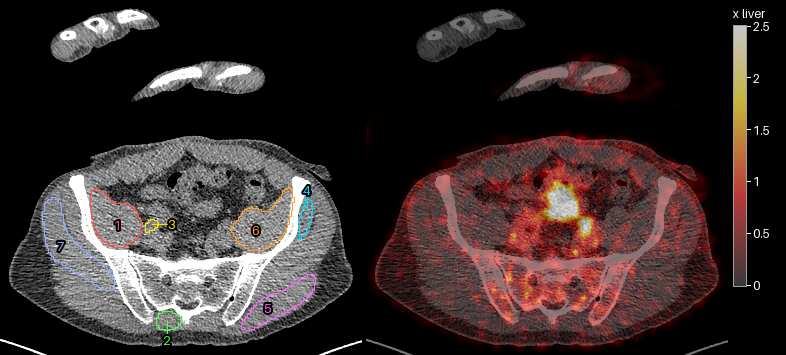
PET/CT with FDG, axial view; CT on the left, PET fused with CT on the right.
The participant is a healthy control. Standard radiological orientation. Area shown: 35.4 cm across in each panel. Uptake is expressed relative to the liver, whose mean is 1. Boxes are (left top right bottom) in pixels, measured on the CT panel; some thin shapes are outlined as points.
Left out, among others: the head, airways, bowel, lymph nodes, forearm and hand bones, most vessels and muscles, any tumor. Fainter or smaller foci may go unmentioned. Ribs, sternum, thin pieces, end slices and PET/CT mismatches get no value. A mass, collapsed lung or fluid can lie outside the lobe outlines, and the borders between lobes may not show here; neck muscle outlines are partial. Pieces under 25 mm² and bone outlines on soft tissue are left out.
Pelvis.
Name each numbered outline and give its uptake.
1: right iliopsoas, mean uptake 0.2 times the liver's
2: right deep back muscles, mean uptake 0.2 times the liver's
3: right iliac artery
4: left gluteus minimus
5: left gluteus maximus, mean uptake 0.2 times the liver's
6: left iliopsoas, mean uptake 0.2 times the liver's
7: right gluteus medius, mean uptake 0.2 times the liver's
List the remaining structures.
Left iliac artery: (224 220 232 230)
Left iliac vein: (213 231 232 248)
Right iliac vein: (144 231 160 245)
Left deep back muscles: (193 313 218 330); mean uptake 0.1 times the liver's
Right gluteus maximus: outline 54,266 63,268 91,290 123,306 134,320 135,329 121,329 74,307 56,287; mean uptake 0.1 times the liver's
Left gluteus medius: outline 316,200 326,202 332,216 331,238 323,255 271,289 259,292 265,271 312,227; mean uptake 0.2 times the liver's
Right gluteus minimus: outline 65,189 72,194 81,233 90,247 81,244 68,230 61,199; mean uptake 0.2 times the liver's
Left ilium: outline 293,177 309,182 309,190 298,209 297,233 261,269 246,309 234,324 227,325 222,314 233,301 236,283 244,267 242,256 264,253 287,232 295,202; mean uptake 0.5 times the liver's
Right ilium: outline 79,174 83,176 93,230 108,246 127,251 129,264 150,311 147,324 125,304 113,269 84,235 81,208 68,184 71,177; mean uptake 0.5 times the liver's
Sacrum: (130 254 243 322); mean uptake 0.7 times the liver's
Further areas of uptake in the abdomen or pelvis: (180 186 210 219) and (214 218 223 232); highest among them: peak over 2.5 x liver, where the scale ends.